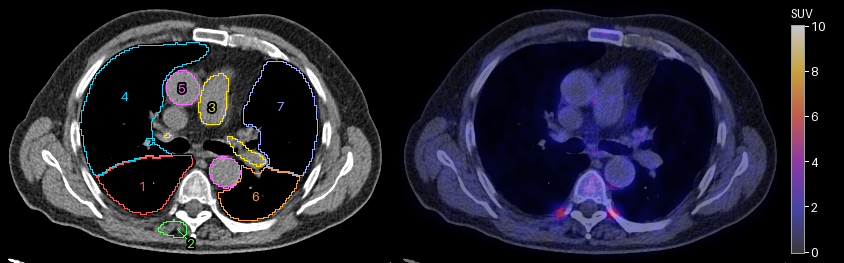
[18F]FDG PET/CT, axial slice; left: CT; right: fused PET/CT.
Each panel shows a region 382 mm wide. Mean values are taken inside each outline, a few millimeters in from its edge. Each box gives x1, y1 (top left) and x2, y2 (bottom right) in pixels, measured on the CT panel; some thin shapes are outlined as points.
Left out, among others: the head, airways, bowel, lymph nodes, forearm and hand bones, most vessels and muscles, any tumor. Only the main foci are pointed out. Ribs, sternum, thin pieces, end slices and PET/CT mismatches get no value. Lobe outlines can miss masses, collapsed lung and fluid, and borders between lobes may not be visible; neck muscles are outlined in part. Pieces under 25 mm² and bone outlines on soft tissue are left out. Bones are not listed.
The slice passes through the chest.
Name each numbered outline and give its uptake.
1: right lower lobe, SUVmean 0.5
2: right deep back muscles, SUVmean 1.0
3: pulmonary artery, SUVmean 1.5
4: right upper lobe, SUVmean 0.4
5: aorta, SUVmean 1.4
6: left lower lobe, SUVmean 0.6
7: left upper lobe, SUVmean 0.4
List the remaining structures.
Left deep back muscles: x1=200 y1=222 x2=228 y2=240; SUVmean 1.0
Focal uptake in the chest, left of the midline, next to the left lower lobe and a left rib, at x1=210 y1=205 x2=226 y2=219: peak SUV 5.5 in this picture. There is a focus of increased uptake in the chest, right of the midline, next to the right lower lobe and the right deep back muscles (peak SUV 5.4 in this picture), at x1=157 y1=205 x2=173 y2=220.